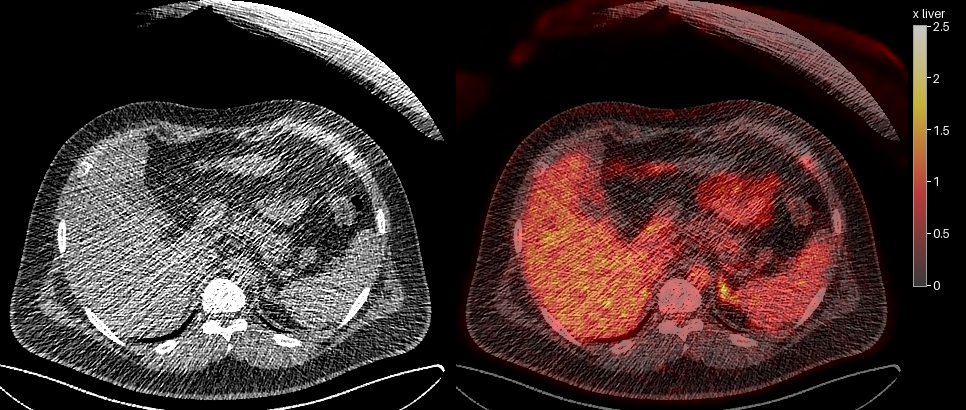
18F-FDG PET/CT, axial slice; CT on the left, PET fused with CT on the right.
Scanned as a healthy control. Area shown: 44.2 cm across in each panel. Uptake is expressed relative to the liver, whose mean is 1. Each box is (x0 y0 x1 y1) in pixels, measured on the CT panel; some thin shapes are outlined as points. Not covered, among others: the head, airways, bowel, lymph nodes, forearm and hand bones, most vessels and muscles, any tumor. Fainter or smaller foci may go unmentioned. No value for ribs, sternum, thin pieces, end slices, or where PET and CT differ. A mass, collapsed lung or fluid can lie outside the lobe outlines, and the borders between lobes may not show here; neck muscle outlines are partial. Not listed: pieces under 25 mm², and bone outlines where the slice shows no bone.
The slice passes through the abdomen.
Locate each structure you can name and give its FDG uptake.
The left adrenal gland is at (264 279 271 296). Gallbladder (124 182 171 224): mean uptake 0.5 times the liver's. Liver (67 139 218 335): here 1.0 times the whole liver's mean. Right lower lobe: (139 314 192 342). Pancreas, (227 210 289 259) and (304 247 315 259), mean uptake 0.6 times the liver's. The spleen is at (278 228 377 327), mean uptake 0.8 times the liver's. Stomach, (204 196 228 219), mean uptake 0.3 times the liver's. Aorta, (232 262 255 285), mean uptake 1.0 times the liver's. Inferior vena cava (186 256 212 279): mean uptake 1.0 times the liver's. Portal and splenic vein at (175 231 203 242). The left deep back muscles are at (234 332 290 365), mean uptake 0.2 times the liver's. The right deep back muscles are at (166 335 223 367), mean uptake 0.2 times the liver's. Vertebrae (parts of two levels) at (203 278 243 313) and (204 320 216 325) and (203 323 247 339). The right ribs are at (83 161 91 168) and (58 223 65 251) and (86 309 123 344) and (155 340 177 353). The left ribs are at (378 209 384 233) and (341 288 368 323) and (273 334 299 345).